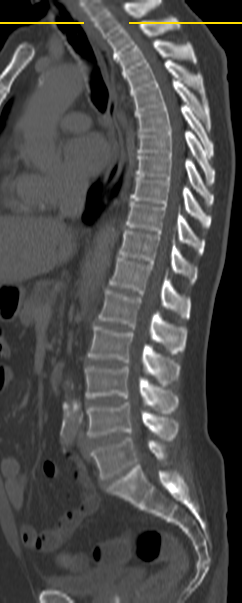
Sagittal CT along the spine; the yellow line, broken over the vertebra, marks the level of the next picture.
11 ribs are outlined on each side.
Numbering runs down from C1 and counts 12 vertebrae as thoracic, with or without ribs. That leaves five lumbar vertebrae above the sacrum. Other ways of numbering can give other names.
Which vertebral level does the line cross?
The slice is at T1.
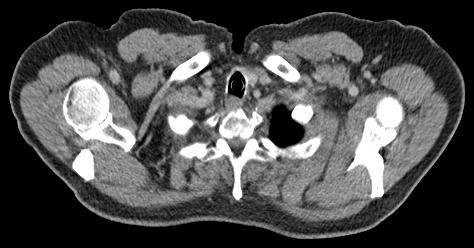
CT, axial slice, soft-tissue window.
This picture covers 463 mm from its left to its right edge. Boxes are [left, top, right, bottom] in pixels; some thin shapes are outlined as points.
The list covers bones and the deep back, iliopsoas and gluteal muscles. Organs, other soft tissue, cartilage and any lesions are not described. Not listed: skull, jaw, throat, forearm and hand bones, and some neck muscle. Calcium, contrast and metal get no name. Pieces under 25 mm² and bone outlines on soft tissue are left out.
The T1 vertebra is at [218, 114, 254, 137]. Part of T2 at outline 251,140 270,152 273,160 269,162 249,157 244,161 239,169 240,196 237,199 232,194 235,180 232,160 241,157 and [198, 140, 230, 162]. The left 1st rib is at [291, 107, 310, 123] and [255, 116, 261, 122]. Left 2nd rib: [259, 138, 318, 157]. Right 1st rib at [170, 116, 192, 133] and [207, 118, 217, 124]. The right 2nd rib is at [180, 143, 207, 156]. Left clavicle: [264, 55, 300, 81]. The right clavicle is at [171, 52, 209, 81]. The left humerus is at [373, 97, 402, 130]. Right humerus: [62, 79, 109, 133]. Left scapula: [351, 117, 395, 197]. Right scapula at [80, 113, 134, 150] and [73, 149, 93, 179]. Left deep back muscles at [244, 159, 276, 192]. Right deep back muscles at [197, 158, 232, 188].